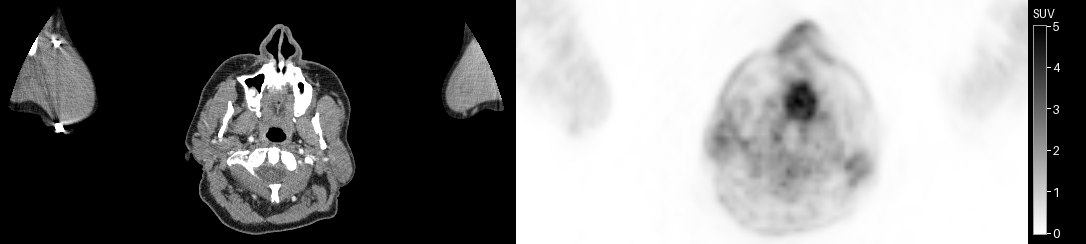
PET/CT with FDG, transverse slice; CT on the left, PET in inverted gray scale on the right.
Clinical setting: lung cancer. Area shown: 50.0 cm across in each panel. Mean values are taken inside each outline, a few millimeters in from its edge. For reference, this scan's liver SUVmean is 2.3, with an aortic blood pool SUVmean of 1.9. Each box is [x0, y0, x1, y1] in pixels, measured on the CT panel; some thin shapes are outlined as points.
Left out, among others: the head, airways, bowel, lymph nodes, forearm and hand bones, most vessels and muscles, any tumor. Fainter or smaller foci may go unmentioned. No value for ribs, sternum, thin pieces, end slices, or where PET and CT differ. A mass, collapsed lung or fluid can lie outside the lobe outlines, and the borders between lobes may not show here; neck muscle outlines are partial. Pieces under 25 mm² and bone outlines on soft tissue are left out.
Level of the upper cervical spine.
Structures:
- Cervical vertebrae (parts of two levels): [228, 148, 271, 172] and [269, 150, 277, 163] and [281, 151, 296, 169] and [304, 157, 311, 164] and [271, 185, 279, 201]
There is a focus of increased uptake at the level of the upper neck, over 4 cm in front of the spine (peak above SUV 5, the top of the scale), at [269, 82, 300, 121].